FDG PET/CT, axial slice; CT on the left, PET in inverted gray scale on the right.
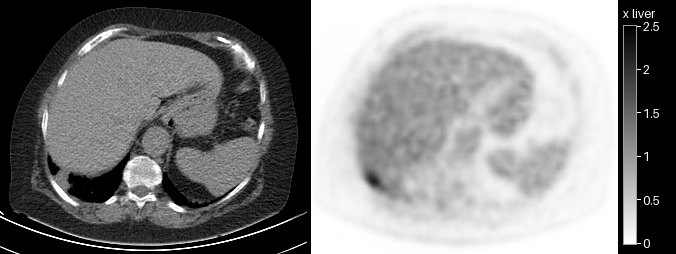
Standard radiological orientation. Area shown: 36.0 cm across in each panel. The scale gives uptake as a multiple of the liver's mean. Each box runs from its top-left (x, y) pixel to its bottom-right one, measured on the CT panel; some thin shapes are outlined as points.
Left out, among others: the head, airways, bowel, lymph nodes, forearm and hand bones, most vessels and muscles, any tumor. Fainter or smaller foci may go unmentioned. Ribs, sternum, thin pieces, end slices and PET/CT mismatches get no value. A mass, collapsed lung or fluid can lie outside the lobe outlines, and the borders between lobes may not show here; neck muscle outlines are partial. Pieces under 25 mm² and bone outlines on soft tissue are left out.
Lower chest and upper abdomen.
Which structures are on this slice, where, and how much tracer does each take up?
Structures:
Liver: (48, 39) to (222, 173); here 1.0 times the whole liver's mean
Lower lobe of the left lung: outline (163, 173) (165, 173) (172, 186) (187, 200) (187, 203) (177, 204) (172, 199) (163, 186)
Lower lobe of the right lung: (67, 156) to (128, 202) and (49, 159) to (53, 173)
Spleen: (176, 137) to (256, 195); about 0.7 x liver
Stomach with its contents: (166, 86) to (217, 136); about 0.8 x liver
Aorta: (141, 126) to (170, 155); about 0.8 x liver
IVC: (138, 112) to (146, 120)
Left paraspinal muscles: (143, 204) to (187, 226); about 0.3 x liver
Right paraspinal muscles: (91, 204) to (134, 221); about 0.5 x liver
Vertebrae (parts of two levels): (130, 156) to (159, 171) and (127, 172) to (153, 187) and (121, 193) to (155, 207)
Right ribs: (80, 46) to (88, 52) and (59, 71) to (65, 85) and (42, 111) to (46, 134) and (51, 180) to (77, 205) and (105, 197) to (114, 203)
Left ribs: (247, 61) to (253, 67) and (260, 84) to (264, 101) and (258, 123) to (263, 139) and (225, 178) to (248, 199) and (168, 203) to (184, 211)
A focus of increased uptake lies in the lower chest or upper abdomen, right of the midline, at (59, 177) to (66, 183); up to 2.2 x liver. Focal uptake in the chest, right of the midline, next to the lower lobe of the right lung and a right rib, at (63, 185) to (75, 190): up to 1.8 x liver.